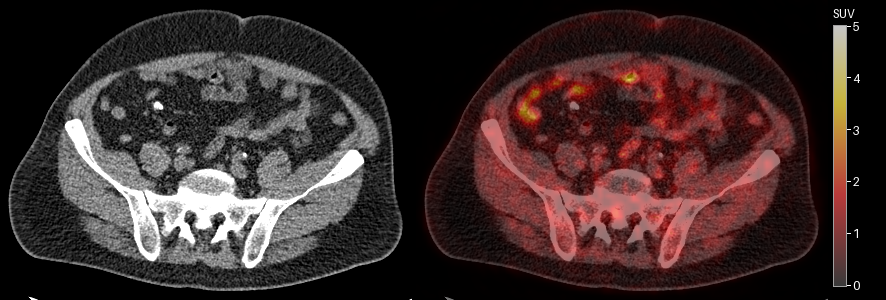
[18F]FDG PET/CT, transverse slice; left: CT; right: fused PET/CT.
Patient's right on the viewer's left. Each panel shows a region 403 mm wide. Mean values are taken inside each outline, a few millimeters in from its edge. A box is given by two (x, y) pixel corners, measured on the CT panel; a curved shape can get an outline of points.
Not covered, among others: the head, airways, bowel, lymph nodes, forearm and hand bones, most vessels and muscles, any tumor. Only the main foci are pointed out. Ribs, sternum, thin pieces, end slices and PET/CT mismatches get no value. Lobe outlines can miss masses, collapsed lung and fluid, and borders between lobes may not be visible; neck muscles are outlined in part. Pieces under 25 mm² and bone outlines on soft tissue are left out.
Pelvic level.
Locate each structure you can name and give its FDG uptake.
[{"structure": "left iliac artery", "location": "(234, 151)-(246, 159)"}, {"structure": "right iliac artery", "location": "(176, 145)-(189, 153)"}, {"structure": "left iliac vein", "location": "(230, 162)-(247, 178)"}, {"structure": "right iliac vein", "location": "(173, 156)-(186, 170)"}, {"structure": "left paraspinal muscles", "location": "(205, 242)-(238, 267)", "uptake": "mean SUV 0.6"}, {"structure": "right paraspinal muscles", "location": "(164, 240)-(197, 263)", "uptake": "mean SUV 0.9"}, {"structure": "left gluteus maximus", "location": "(268, 237)-(315, 261)", "uptake": "mean SUV 0.7"}, {"structure": "right gluteus maximus", "location": "(79, 217)-(133, 255)", "uptake": "mean SUV 0.7"}, {"structure": "left gluteus medius", "location": "(274, 174)-(360, 238)", "uptake": "mean SUV 0.9"}, {"structure": "right gluteus medius", "location": "(57, 150)-(132, 227)", "uptake": "mean SUV 0.9"}, {"structure": "right gluteus minimus", "location": "(76, 156)-(86, 166)"}, {"structure": "left iliopsoas muscle", "location": "(258, 143)-(343, 196)", "uptake": "mean SUV 1.0"}, {"structure": "right iliopsoas muscle", "location": "(88, 131)-(169, 187)", "uptake": "mean SUV 0.8"}, {"structure": "left iliac bone", "location": "outline (348, 150) (360, 153) (363, 159) (360, 166) (344, 178) (311, 189) (285, 207) (270, 230) (261, 258) (252, 267) (245, 266) (242, 261) (245, 240) (267, 200) (287, 199) (306, 190) (334, 170)", "uptake": "mean SUV 1.1"}, {"structure": "right iliac bone", "location": "outline (73, 119) (81, 120) (92, 155) (100, 166) (127, 187) (143, 191) (144, 202) (157, 224) (160, 237) (160, 250) (155, 259) (148, 259) (137, 246) (133, 217) (124, 194) (97, 173) (77, 150) (65, 129) (65, 123)", "uptake": "mean SUV 1.2"}, {"structure": "sacrum", "location": "(145, 187)-(264, 252)", "uptake": "mean SUV 1.1"}, {"structure": "vertebra", "location": "(196, 170)-(233, 182)"}]